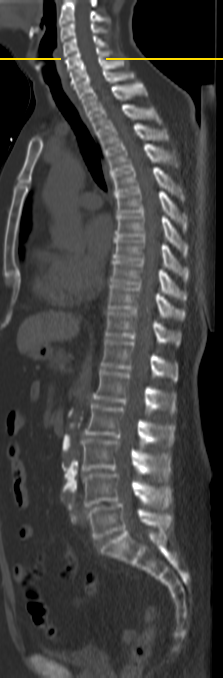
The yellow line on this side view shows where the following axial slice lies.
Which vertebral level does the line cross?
The line runs through the body of C5.
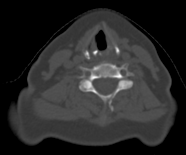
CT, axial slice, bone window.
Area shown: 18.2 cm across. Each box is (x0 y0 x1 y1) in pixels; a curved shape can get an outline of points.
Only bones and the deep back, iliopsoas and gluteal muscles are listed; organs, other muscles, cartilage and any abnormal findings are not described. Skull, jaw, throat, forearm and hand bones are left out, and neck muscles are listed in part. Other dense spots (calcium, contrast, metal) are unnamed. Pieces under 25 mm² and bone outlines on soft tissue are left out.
Structures:
- C5 vertebra: outline 103,63 118,68 127,63 127,70 133,74 126,76 126,71 121,68 119,73 122,78 106,76 92,79 91,85 103,99 94,91 83,91 80,88 91,82 90,71 87,70 83,78 77,77 83,72 80,66 91,69 and (109 80 131 110)
- Part of C6: (100 94 111 101) and (80 80 90 85)
- Left deep back muscles (part): (117 102 127 111)